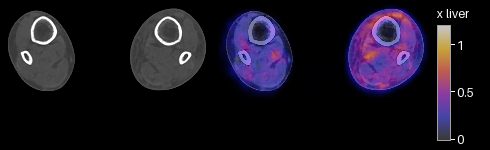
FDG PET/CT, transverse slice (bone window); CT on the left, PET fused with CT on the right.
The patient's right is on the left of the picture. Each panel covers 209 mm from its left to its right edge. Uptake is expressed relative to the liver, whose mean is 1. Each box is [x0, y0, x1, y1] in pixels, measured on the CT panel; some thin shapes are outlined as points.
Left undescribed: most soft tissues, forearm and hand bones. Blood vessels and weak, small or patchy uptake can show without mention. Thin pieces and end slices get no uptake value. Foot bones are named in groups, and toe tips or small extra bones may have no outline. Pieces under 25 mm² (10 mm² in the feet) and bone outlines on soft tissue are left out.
Lower legs.
The left fibula is at [179, 51, 192, 63]. Right fibula: [21, 49, 32, 63]. Left tibia [155, 15, 183, 45]: about 0.1 x liver. The right tibia is at [30, 15, 57, 43], about 0.1 x liver.